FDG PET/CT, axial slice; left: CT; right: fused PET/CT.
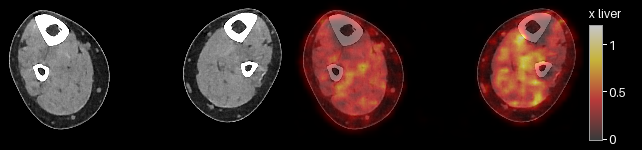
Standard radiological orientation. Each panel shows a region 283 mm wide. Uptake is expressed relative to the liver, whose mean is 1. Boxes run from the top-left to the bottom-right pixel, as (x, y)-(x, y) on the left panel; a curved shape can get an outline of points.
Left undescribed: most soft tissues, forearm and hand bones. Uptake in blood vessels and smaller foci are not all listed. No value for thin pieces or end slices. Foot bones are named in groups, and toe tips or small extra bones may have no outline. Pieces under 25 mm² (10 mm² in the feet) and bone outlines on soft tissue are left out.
The slice passes through the lower legs.
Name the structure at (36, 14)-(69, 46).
Right tibia, mean uptake 0.1 times the liver's.
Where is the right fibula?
At (33, 63)-(49, 81).
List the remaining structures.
Left fibula: (242, 62)-(258, 76)
Left tibia: (225, 11)-(256, 42); mean uptake 0.2 times the liver's